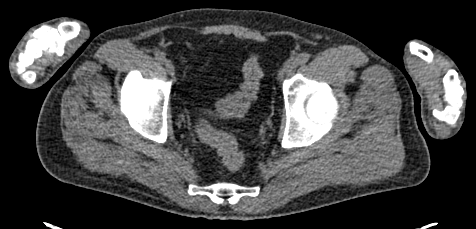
Axial CT, soft-tissue window.
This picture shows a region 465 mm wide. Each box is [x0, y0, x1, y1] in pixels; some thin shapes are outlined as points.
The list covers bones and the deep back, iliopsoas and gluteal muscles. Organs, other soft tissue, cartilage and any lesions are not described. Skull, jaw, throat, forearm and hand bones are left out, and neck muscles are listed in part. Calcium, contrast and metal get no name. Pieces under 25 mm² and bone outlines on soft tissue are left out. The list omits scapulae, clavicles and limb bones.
Pelvic level.
| Structure | Location |
|---|---|
| left pelvic bone | [283, 75, 332, 147] |
| right pelvic bone | [121, 72, 170, 143] |
| sacrum | [187, 184, 259, 203] |
| left gluteus maximus | [260, 145, 399, 207] |
| right gluteus maximus | outline 68,131 94,142 115,146 172,171 184,185 185,198 174,201 155,187 135,179 91,169 72,152 66,141 |
| left gluteus medius | [339, 99, 395, 155] |
| right gluteus medius | [63, 83, 113, 139] |
| left gluteus minimus | outline 363,88 372,91 372,101 364,115 349,132 336,141 328,142 |
| right gluteus minimus | outline 96,77 104,80 111,99 135,132 120,127 92,101 91,86 |
| left iliopsoas muscle | [302, 49, 354, 79] |
| right iliopsoas muscle | [108, 43, 164, 78] |